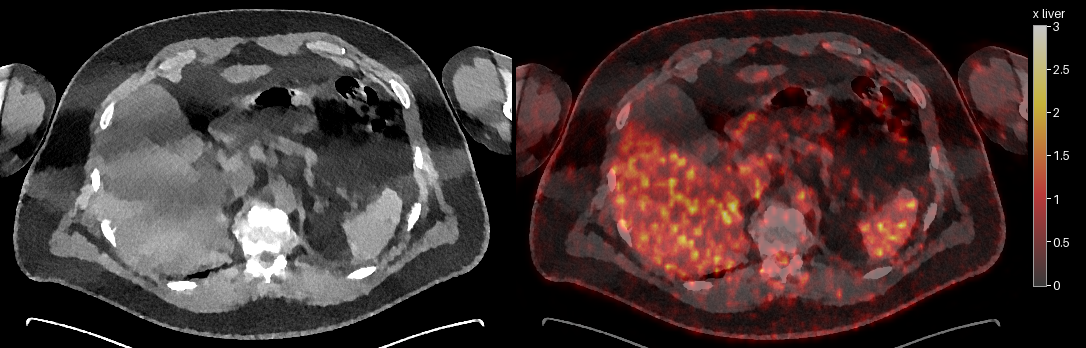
PET/CT with FDG, transverse slice; left: CT; right: fused PET/CT.
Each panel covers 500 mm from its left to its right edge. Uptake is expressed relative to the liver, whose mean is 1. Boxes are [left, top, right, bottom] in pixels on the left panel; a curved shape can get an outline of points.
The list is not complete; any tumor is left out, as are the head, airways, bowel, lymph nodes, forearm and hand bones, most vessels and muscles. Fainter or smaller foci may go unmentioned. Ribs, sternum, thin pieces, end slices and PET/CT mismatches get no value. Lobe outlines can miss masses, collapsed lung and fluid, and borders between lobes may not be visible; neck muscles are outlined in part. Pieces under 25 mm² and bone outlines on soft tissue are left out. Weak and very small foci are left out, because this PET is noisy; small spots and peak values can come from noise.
Abdomen.
Left adrenal gland: [313, 193, 321, 211]. Right adrenal gland: [221, 196, 237, 218]. The gallbladder is at [141, 107, 200, 154], mean uptake 0.2 times the liver's. The liver is at [102, 118, 252, 272] and [140, 84, 175, 108] and [222, 64, 268, 81], here 1.0 times the whole liver's mean. The right lower lobe is at [196, 271, 206, 275]. Pancreas, [270, 135, 317, 161], mean uptake 0.5 times the liver's. Spleen [344, 190, 403, 260]: mean uptake 1.1 times the liver's. Stomach [213, 84, 312, 134]: mean uptake 0.4 times the liver's. Aorta [275, 190, 295, 212]: mean uptake 1.1 times the liver's. Inferior vena cava [229, 176, 254, 195]: mean uptake 1.1 times the liver's. Portal and splenic vein [219, 155, 243, 171] and [327, 182, 357, 203]: mean uptake 0.9 times the liver's. Left deep back muscles [274, 270, 342, 301]: mean uptake 0.4 times the liver's. The right deep back muscles are at [188, 274, 263, 309], mean uptake 0.3 times the liver's. Left humerus at [504, 96, 511, 118]. Vertebrae (parts of two levels): [244, 210, 289, 235] and [244, 242, 271, 254] and [275, 256, 284, 264] and [247, 262, 284, 281]. Right ribs: [100, 105, 113, 129] and [92, 170, 99, 192] and [101, 222, 116, 246] and [169, 282, 195, 289]. Left ribs at [391, 82, 410, 109] and [415, 148, 420, 167] and [408, 205, 419, 230] and [347, 268, 373, 278].